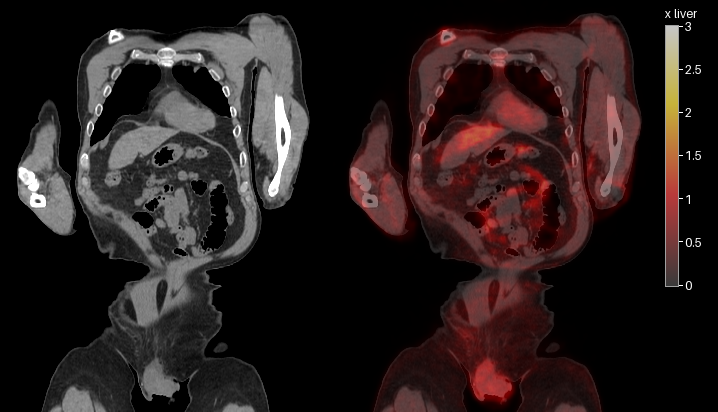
PET/CT with FDG, coronal view; left: CT; right: fused PET/CT.
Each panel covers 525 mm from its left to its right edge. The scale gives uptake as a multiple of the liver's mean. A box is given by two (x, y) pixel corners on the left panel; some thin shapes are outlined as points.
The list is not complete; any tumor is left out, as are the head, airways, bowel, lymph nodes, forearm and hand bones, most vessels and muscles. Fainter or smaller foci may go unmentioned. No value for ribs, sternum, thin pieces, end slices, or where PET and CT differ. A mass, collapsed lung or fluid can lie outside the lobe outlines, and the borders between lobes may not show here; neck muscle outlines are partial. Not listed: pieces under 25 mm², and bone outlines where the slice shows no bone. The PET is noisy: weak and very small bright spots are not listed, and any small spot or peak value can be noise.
The plane lies in the front part of the trunk.
On this slice:
Liver: (108, 126)-(176, 168); mean uptake on this slice 0.8 times the whole liver's mean
Middle lobe of the right lung: outline (148, 88) (150, 88) (138, 112) (121, 113) (114, 120) (107, 134) (91, 144) (93, 130) (103, 112) (103, 106) (113, 91) (139, 91) (140, 89); about 0.1 x liver
Upper lobe of the left lung: (173, 67)-(228, 115); about 0.2 x liver
Upper lobe of the right lung: (113, 66)-(159, 90); about 0.2 x liver
Stomach with its contents: (151, 142)-(182, 168); about 0.4 x liver
Heart muscle: (198, 107)-(213, 127); about 0.6 x liver
Right ventricle: (156, 89)-(205, 132); about 0.7 x liver
Left humerus: (268, 95)-(289, 195); about 0.4 x liver
Right humerus: (20, 167)-(34, 184); about 0.4 x liver
Sternum: (157, 47)-(174, 66)
Right ribs: (111, 67)-(119, 77) and (103, 87)-(110, 94) and (95, 104)-(102, 113) and (87, 122)-(92, 134) and (80, 154)-(84, 163)
Left ribs: (209, 70)-(218, 78) and (223, 87)-(229, 96) and (230, 107)-(236, 116) and (233, 125)-(239, 135) and (240, 152)-(245, 165)